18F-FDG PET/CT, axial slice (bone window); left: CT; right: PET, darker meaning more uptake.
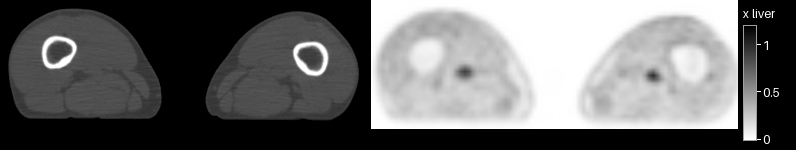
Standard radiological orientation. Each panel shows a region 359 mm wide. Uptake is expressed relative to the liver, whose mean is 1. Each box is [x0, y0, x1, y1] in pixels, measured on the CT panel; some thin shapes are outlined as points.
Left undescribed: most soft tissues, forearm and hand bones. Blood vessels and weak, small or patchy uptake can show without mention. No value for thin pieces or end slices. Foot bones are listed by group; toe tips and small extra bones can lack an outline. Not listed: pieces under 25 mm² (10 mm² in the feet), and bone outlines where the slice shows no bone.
The slice passes through the thighs.
Anatomy and uptake:
Left femur: [292, 40, 328, 76]; mean uptake 0.1 times the liver's
Right femur: [41, 35, 77, 69]; mean uptake 0.1 times the liver's